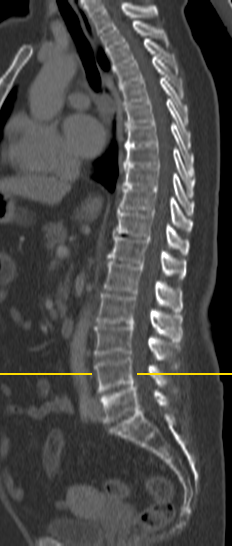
The yellow line on this side view shows where the following axial slice lies.
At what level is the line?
Level: L4.
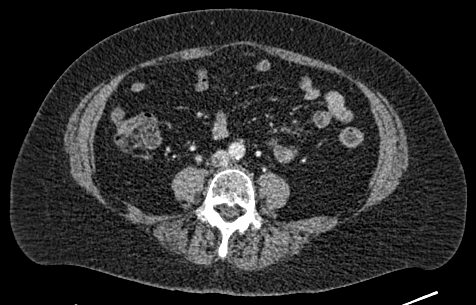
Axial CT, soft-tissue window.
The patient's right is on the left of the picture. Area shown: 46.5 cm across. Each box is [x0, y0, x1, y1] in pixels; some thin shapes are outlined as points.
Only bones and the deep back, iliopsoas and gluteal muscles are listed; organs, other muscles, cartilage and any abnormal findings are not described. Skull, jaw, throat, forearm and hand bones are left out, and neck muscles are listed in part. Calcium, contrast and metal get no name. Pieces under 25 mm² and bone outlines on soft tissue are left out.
| Structure | Location |
|---|---|
| L4 vertebra | [197, 170, 260, 255] |
| left deep back muscles | [232, 227, 300, 269] |
| right deep back muscles | [155, 220, 219, 262] |
| left psoas | [260, 173, 288, 211] |
| right psoas | [175, 167, 205, 202] |